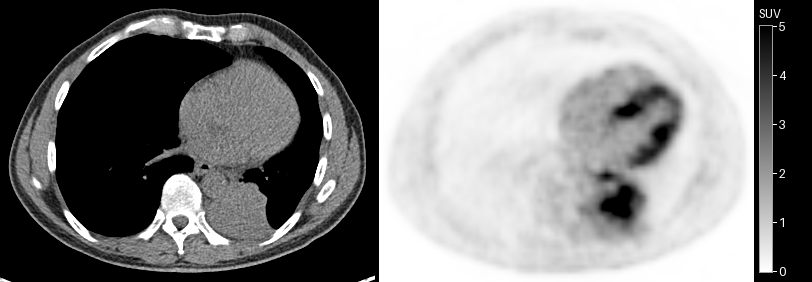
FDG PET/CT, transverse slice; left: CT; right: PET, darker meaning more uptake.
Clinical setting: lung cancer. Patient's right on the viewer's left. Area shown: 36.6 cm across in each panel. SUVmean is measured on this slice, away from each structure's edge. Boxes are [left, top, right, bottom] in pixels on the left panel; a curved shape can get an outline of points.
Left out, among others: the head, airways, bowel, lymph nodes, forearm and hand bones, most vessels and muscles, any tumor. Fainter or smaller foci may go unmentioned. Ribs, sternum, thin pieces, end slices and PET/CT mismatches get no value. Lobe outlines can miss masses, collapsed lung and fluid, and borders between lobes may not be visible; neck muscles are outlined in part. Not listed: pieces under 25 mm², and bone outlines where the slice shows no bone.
Thoracic level.
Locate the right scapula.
At [33, 179, 39, 187].
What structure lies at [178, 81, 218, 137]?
Right atrium, SUVmean 1.7.
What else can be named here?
Left lower lobe: outline 260,171 263,171 263,174 267,178 267,183 266,184 267,191 269,192 270,195 274,196 276,199 280,198 281,196 283,196 287,192 285,190 290,190 291,189 290,188 290,184 294,184 295,186 297,186 297,192 295,193 294,203 292,204 293,206 295,206 294,209 287,216 286,220 278,227 274,227 269,222 268,219 267,209 269,203 269,194 263,181 258,175
Right deep back muscles: [138, 233, 175, 257]; SUVmean 0.8
Aorta: [202, 172, 229, 198]; SUVmean 1.9
Left deep back muscles: [185, 236, 227, 260]; SUVmean 0.9
Right middle lobe: [67, 35, 230, 132]; SUVmean 0.3
Left ribs: [308, 73, 323, 95] and [324, 116, 330, 138] and [315, 158, 326, 186] and [259, 213, 298, 245] and outline 201,213 203,213 209,227 226,239 228,244 213,243 207,238 197,224 197,218
Left scapula: [318, 181, 334, 201]
Left ventricle: [227, 96, 292, 152]; SUVmean 2.5
Vertebrae (parts of two levels): [166, 175, 201, 202] and [183, 214, 196, 231] and [163, 217, 174, 230] and [163, 228, 198, 248]
Left upper lobe: outline 259,47 286,56 307,76 317,95 323,127 317,162 309,186 295,205 298,186 290,183 290,189 285,189 286,192 276,198 268,191 264,171 277,167 294,145 305,121 305,100 268,63; SUVmean 0.5
Sternum: [187, 24, 221, 40]
Myocardium: outline 282,86 297,98 301,112 300,128 283,151 256,160 251,153 274,146 287,134 293,120 290,103 286,97 278,95 255,111 234,111 234,107 264,90; SUVmean 4.3
Left atrium: [190, 129, 250, 162]; SUVmean 1.7
Right lower lobe: [56, 95, 192, 235]; SUVmean 0.5
Right ribs: [87, 38, 115, 62] and [54, 83, 67, 109] and [48, 143, 55, 172] and [138, 210, 163, 238] and [65, 212, 95, 240]
Right ventricle: [211, 61, 283, 109]; SUVmean 1.8
A focus of increased uptake lies in the chest, left of the midline, next to the aorta, at [217, 173, 263, 227]; peak above SUV 5, the top of the scale.